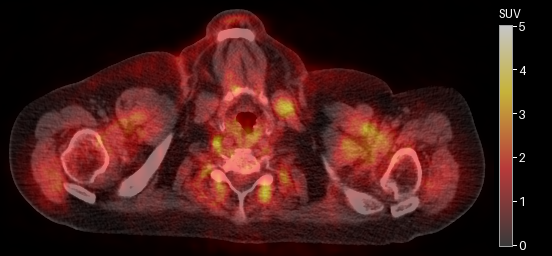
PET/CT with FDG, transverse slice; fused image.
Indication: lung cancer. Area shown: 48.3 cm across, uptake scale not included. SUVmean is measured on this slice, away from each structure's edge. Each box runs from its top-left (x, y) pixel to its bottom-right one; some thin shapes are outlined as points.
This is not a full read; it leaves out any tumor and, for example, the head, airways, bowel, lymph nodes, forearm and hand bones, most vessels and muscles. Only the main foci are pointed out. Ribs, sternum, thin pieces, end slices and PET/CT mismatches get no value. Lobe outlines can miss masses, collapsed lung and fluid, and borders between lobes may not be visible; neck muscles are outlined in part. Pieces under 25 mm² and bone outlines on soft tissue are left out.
Level of the lower cervical spine.
On this slice:
Left paraspinal muscles (part): (249, 188) to (280, 216); mean SUV 1.2 away from the focus
Right paraspinal muscles (part): (193, 183) to (229, 210); mean SUV 1.8
Left clavicle: outline (323, 157) (334, 171) (338, 183) (357, 193) (376, 197) (382, 207) (363, 213) (350, 206) (342, 189) (330, 177); mean SUV 0.7
Right clavicle: outline (170, 134) (168, 147) (144, 186) (128, 196) (118, 194) (121, 182) (138, 171); mean SUV 0.7
Left humerus: (381, 148) to (421, 202); mean SUV 1.2
Right humerus: (62, 128) to (109, 185); mean SUV 1.5
Left scapula: (391, 198) to (418, 217); mean SUV 0.5
Right scapula: (65, 182) to (94, 203); mean SUV 0.7
Cervical vertebrae (parts of two levels): (210, 151) to (273, 173) and (212, 169) to (228, 183) and (230, 174) to (272, 212); mean SUV 2.0
Focal uptake at the level of the lower neck, over 4 cm in front of the spine, left of the midline, at (280, 102) to (292, 114): SUV up to 3.7 here. A focus of increased uptake lies in the left paraspinal muscles, at (261, 185) to (269, 199); SUV up to 3.7 here. Focal uptake at the level of the lower neck, right of the midline, in front of the spine, at (213, 137) to (219, 150): SUV up to 3.5 here. There is a focus of increased uptake in the left arm or shoulder (SUV up to 3.4 here), at (363, 125) to (372, 133).